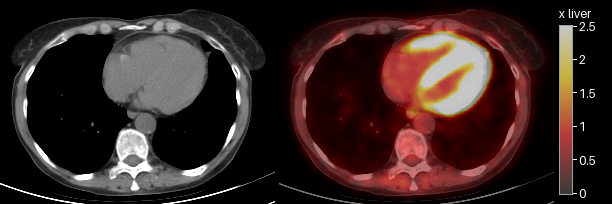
18F-FDG PET/CT, axial view; left: CT; right: fused PET/CT.
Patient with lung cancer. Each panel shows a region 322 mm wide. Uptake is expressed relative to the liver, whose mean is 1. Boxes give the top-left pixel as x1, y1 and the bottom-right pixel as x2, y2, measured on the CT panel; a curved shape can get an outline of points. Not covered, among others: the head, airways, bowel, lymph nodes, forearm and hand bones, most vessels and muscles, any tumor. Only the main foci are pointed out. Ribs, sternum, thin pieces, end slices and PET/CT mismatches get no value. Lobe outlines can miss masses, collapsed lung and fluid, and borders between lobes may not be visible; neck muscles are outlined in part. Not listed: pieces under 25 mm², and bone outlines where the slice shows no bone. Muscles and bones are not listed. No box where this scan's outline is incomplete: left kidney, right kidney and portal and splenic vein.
The slice passes through the chest.
On this slice:
Lower lobe of the left lung: x1=154 y1=58 x2=236 y2=168; about 0.3 x liver
Lower lobe of the right lung: x1=27 y1=70 x2=128 y2=173; about 0.2 x liver
Middle lobe of the right lung: x1=35 y1=35 x2=112 y2=80; about 0.1 x liver
Upper lobe of the left lung: x1=211 y1=49 x2=224 y2=59 and x1=202 y1=43 x2=210 y2=48
Heart muscle: outline 188,46 198,49 205,56 207,71 204,84 187,105 174,111 163,111 160,106 178,102 196,86 201,72 198,56 185,52 152,76 145,85 142,78 169,53; peak above the display maximum of 2.5 x liver
Left atrium: x1=136 y1=89 x2=158 y2=107; about 1.4 x liver
Right atrium: x1=102 y1=52 x2=141 y2=100; about 0.9 x liver
Left ventricle: x1=146 y1=53 x2=200 y2=105; about 2.1 x liver
Right ventricle: x1=125 y1=35 x2=188 y2=78; about 1.6 x liver
Aorta: x1=134 y1=113 x2=155 y2=132; about 0.7 x liver